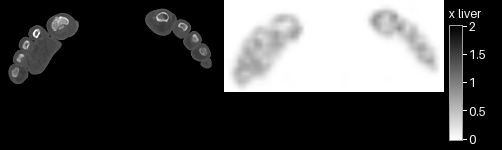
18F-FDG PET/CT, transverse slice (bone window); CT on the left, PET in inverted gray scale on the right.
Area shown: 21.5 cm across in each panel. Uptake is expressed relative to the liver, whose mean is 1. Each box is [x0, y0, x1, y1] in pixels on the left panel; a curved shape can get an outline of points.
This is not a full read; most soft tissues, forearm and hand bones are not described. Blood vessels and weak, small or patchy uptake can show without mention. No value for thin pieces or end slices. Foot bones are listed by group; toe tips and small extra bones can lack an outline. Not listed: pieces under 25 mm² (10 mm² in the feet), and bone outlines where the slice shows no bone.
The slice passes through the ankles or feet.
| Structure | Location |
|---|---|
| left toe bones | [154, 11, 168, 21] and [178, 22, 187, 30] and [192, 34, 197, 43] and [201, 48, 205, 53] |
| right toe bones | [51, 16, 68, 30] and [32, 28, 39, 38] and [17, 54, 24, 61] and [23, 40, 30, 49] and [12, 68, 18, 76] |